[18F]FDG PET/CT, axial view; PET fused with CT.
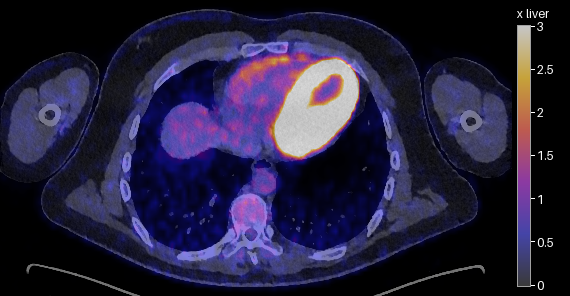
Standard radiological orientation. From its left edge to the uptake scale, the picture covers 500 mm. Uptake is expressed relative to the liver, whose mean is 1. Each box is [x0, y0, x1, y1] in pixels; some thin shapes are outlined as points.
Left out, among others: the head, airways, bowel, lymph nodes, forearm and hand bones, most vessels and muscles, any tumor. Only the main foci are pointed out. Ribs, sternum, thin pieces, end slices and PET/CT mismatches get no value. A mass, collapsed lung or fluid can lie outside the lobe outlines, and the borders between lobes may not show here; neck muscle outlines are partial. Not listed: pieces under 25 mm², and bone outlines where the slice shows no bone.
Lower chest and upper abdomen.
On this slice:
Liver: [158, 102, 229, 160]; here 0.9 times the whole liver's mean
Left lower lobe: [272, 145, 390, 249]; mean uptake 0.2 times the liver's
Right lower lobe: [130, 141, 252, 250]; mean uptake 0.3 times the liver's
Right middle lobe: outline 201,61 214,61 215,64 211,103 191,97 175,101 158,119 154,140 136,147 141,118 155,91 170,76; mean uptake 0.3 times the liver's
Left upper lobe: [336, 93, 386, 147]; mean uptake 0.2 times the liver's
Myocardium: outline 324,65 342,66 353,75 356,82 353,110 330,144 314,153 286,153 275,141 277,112 304,75; above 3 times the liver's mean, the top of the scale
Right atrium: [221, 103, 267, 141]; mean uptake 0.8 times the liver's
Left ventricle: [284, 72, 348, 142]; above 3 times the liver's mean, the top of the scale
Right ventricle: [229, 57, 325, 122]; mean uptake 1.1 times the liver's
Aorta: [253, 171, 275, 193]; mean uptake 0.8 times the liver's
Inferior vena cava: [224, 133, 261, 156]; mean uptake 0.8 times the liver's
Left deep back muscles: [258, 249, 302, 270]; mean uptake 0.4 times the liver's
Right deep back muscles: [209, 251, 248, 270]; mean uptake 0.5 times the liver's
Left humerus: [461, 110, 483, 132]; mean uptake 0.1 times the liver's
Right humerus: [38, 104, 60, 126]; mean uptake 0.2 times the liver's
Sternum: [241, 42, 288, 56]
Vertebrae (parts of two levels): [222, 194, 281, 256] and [250, 253, 257, 264]; mean uptake 0.9 times the liver's
Right ribs: [155, 65, 177, 88] and [129, 115, 139, 139] and [123, 152, 130, 170] and [120, 180, 130, 201] and [132, 217, 151, 245] and outline 232,228 233,238 216,255 200,259 177,258 181,252 210,248
Left ribs: [348, 60, 367, 79] and [383, 111, 390, 138] and [391, 151, 399, 168] and [385, 177, 393, 199] and [368, 209, 382, 236] and [266, 226, 274, 237] and [314, 246, 347, 259]